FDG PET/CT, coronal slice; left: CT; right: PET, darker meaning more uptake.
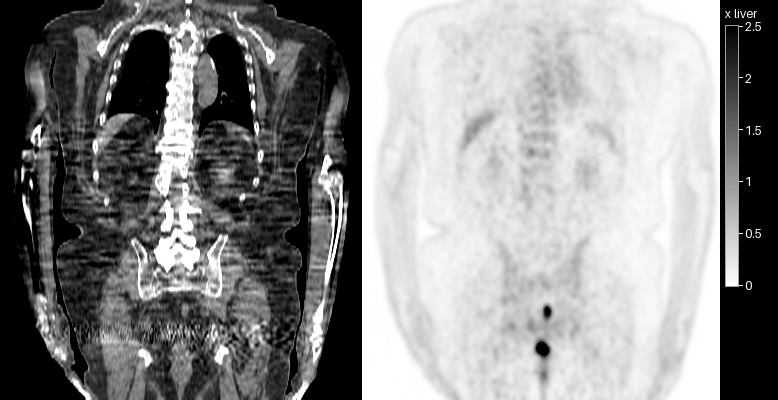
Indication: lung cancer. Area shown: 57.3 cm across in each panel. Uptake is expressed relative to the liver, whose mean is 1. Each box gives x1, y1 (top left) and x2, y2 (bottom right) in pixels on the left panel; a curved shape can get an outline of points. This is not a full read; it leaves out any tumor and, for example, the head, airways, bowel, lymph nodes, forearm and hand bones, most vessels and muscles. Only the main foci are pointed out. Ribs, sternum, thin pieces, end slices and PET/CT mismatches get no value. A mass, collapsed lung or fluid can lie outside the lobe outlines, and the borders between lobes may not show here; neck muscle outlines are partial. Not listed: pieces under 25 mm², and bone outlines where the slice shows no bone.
The plane lies in the back part of the trunk.
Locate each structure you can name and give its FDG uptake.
| Structure | Location | Uptake |
|---|---|---|
| left kidney | x1=217 y1=162 x2=230 y2=183 | - |
| liver | x1=100 y1=116 x2=129 y2=146 | mean uptake on this slice 1.0 times the whole liver's mean |
| left lower lobe | x1=200 y1=34 x2=252 y2=133 | mean uptake 0.3 times the liver's |
| right lower lobe | x1=109 y1=50 x2=168 y2=133 | mean uptake 0.3 times the liver's |
| right upper lobe | x1=124 y1=31 x2=167 y2=71 | mean uptake 0.3 times the liver's |
| spleen | x1=226 y1=122 x2=241 y2=130 and x1=243 y1=134 x2=250 y2=146 | - |
| aorta | x1=198 y1=53 x2=216 y2=108 | mean uptake 0.7 times the liver's |
| left deep back muscles | x1=195 y1=216 x2=214 y2=236 and x1=192 y1=6 x2=208 y2=27 | mean uptake 0.3 times the liver's |
| right deep back muscles | x1=165 y1=6 x2=183 y2=27 and x1=143 y1=225 x2=160 y2=246 | mean uptake 0.3 times the liver's |
| left gluteus maximus | x1=233 y1=278 x2=268 y2=336 and x1=239 y1=353 x2=262 y2=399 | mean uptake 0.3 times the liver's |
| right gluteus maximus | x1=98 y1=275 x2=134 y2=399 | mean uptake 0.3 times the liver's |
| left gluteus medius | x1=222 y1=244 x2=247 y2=290 | mean uptake 0.2 times the liver's |
| right gluteus medius | x1=119 y1=244 x2=137 y2=293 | mean uptake 0.3 times the liver's |
| right psoas | x1=150 y1=184 x2=156 y2=205 | - |
| left ilium | x1=206 y1=234 x2=227 y2=296 | mean uptake 0.7 times the liver's |
| left ischium | x1=214 y1=344 x2=227 y2=365 | mean uptake 0.4 times the liver's |
| left hip bone | x1=211 y1=325 x2=214 y2=340 | - |
| right ilium | x1=131 y1=241 x2=153 y2=299 | mean uptake 0.6 times the liver's |
| right ischium | x1=139 y1=350 x2=151 y2=365 | - |
| sacrum | x1=154 y1=266 x2=206 y2=296 and x1=158 y1=259 x2=174 y2=271 and x1=182 y1=259 x2=194 y2=268 | mean uptake 0.6 times the liver's |
| left humerus | x1=318 y1=156 x2=332 y2=186 | mean uptake 0.2 times the liver's |
| right humerus | x1=31 y1=125 x2=41 y2=146 | - |
| left scapula | outline 231,12 236,12 235,18 239,25 244,25 245,28 251,28 252,31 255,31 260,37 263,46 271,50 274,58 270,62 270,65 267,61 264,47 259,43 258,37 254,33 250,33 249,30 242,30 241,27 238,27 | - |
| right scapula | outline 136,3 139,6 137,15 128,24 121,24 120,27 116,28 108,41 104,55 100,55 97,49 99,44 102,41 108,40 113,28 119,22 126,22 127,19 133,18 137,11 | - |
| vertebrae (parts of 17 levels) | x1=185 y1=0 x2=191 y2=2 and x1=186 y1=9 x2=189 y2=21 and x1=180 y1=22 x2=195 y2=30 and x1=170 y1=28 x2=183 y2=36 and x1=191 y1=31 x2=204 y2=40 and x1=175 y1=41 x2=195 y2=58 and x1=171 y1=59 x2=192 y2=74 and x1=171 y1=75 x2=192 y2=86 and x1=168 y1=84 x2=192 y2=99 and x1=165 y1=100 x2=192 y2=115 and x1=165 y1=112 x2=192 y2=127 and x1=163 y1=128 x2=192 y2=143 and x1=161 y1=147 x2=190 y2=165 and x1=160 y1=162 x2=188 y2=180 and x1=160 y1=184 x2=167 y2=196 and x1=182 y1=184 x2=188 y2=196 and x1=159 y1=200 x2=173 y2=230 and outline 183,200 186,200 188,205 193,206 194,209 200,209 200,211 186,212 186,230 182,230 178,211 178,209 182,208 and x1=161 y1=219 x2=165 y2=230 and x1=188 y1=219 x2=192 y2=230 and x1=162 y1=228 x2=192 y2=249 and x1=157 y1=237 x2=194 y2=258 and x1=193 y1=237 x2=195 y2=246 | mean uptake 0.7 times the liver's |
| right ribs | x1=131 y1=22 x2=168 y2=33 and x1=170 y1=37 x2=175 y2=46 and x1=120 y1=44 x2=127 y2=52 and x1=171 y1=56 x2=173 y2=61 and x1=114 y1=59 x2=119 y2=68 and x1=110 y1=75 x2=115 y2=83 and x1=106 y1=94 x2=110 y2=102 and x1=100 y1=112 x2=104 y2=124 and x1=92 y1=141 x2=96 y2=152 and x1=94 y1=172 x2=97 y2=180 and x1=104 y1=197 x2=107 y2=205 | - |
| left ribs | x1=206 y1=28 x2=219 y2=36 and x1=238 y1=37 x2=246 y2=46 and x1=198 y1=44 x2=202 y2=49 and x1=245 y1=53 x2=251 y2=61 and x1=195 y1=56 x2=197 y2=61 and x1=247 y1=69 x2=252 y2=77 and x1=249 y1=84 x2=254 y2=93 and x1=251 y1=100 x2=255 y2=111 and x1=255 y1=122 x2=258 y2=133 and x1=258 y1=150 x2=263 y2=161 and x1=253 y1=178 x2=258 y2=186 and x1=240 y1=194 x2=244 y2=199 | - |
There is also increased uptake at x1=182 y1=306 x2=188 y2=318 (peak over 2.5 x liver, where the scale ends), outside the named organs. Uptake is also increased at x1=174 y1=341 x2=186 y2=355 (peak over 2.5 x liver, where the scale ends).